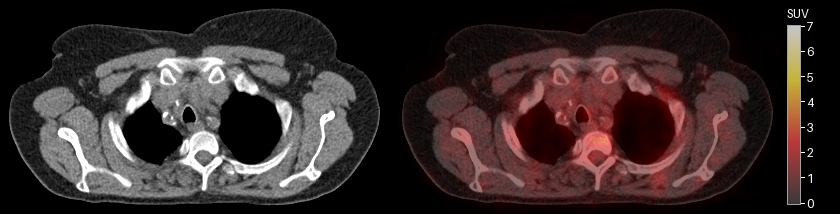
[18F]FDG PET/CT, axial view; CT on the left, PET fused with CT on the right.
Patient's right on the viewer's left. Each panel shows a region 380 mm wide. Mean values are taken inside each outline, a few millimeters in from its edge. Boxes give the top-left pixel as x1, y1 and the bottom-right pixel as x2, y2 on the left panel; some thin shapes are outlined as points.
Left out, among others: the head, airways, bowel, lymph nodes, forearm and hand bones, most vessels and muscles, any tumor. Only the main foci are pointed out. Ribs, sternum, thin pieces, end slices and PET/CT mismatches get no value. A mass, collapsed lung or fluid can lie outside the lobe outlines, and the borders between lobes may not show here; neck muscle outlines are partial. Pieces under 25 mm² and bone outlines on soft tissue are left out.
Level of the thoracic inlet.
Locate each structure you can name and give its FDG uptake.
Left upper lobe, x1=222 y1=94 x2=279 y2=162, SUVmean 0.6. Right upper lobe, x1=126 y1=103 x2=179 y2=162, SUVmean 0.6. The left thyroid lobe is at x1=191 y1=86 x2=203 y2=110. The left deep back muscles are at x1=209 y1=169 x2=236 y2=188, SUVmean 0.9. Right deep back muscles x1=166 y1=168 x2=199 y2=188: SUVmean 0.7. The left clavicle is at x1=208 y1=66 x2=224 y2=83, SUVmean 1.5. The right clavicle is at x1=159 y1=67 x2=176 y2=85, SUVmean 1.2. The left scapula is at outline 330,111 334,115 324,125 324,139 313,163 319,175 314,179 300,176 282,184 283,180 302,172 308,166 321,140 320,118. The right scapula is at outline 64,127 74,131 84,156 94,167 118,172 125,184 106,172 92,171 85,178 88,190 80,189 77,185 82,178 82,168 74,147 58,134, SUVmean 1.4. Sternum: x1=163 y1=58 x2=190 y2=72 and x1=193 y1=57 x2=218 y2=71. Vertebrae (parts of two levels) outline 203,131 215,137 218,151 211,153 200,148 193,154 195,161 204,168 214,158 221,158 221,162 208,172 204,188 201,171 192,165 177,164 189,153 191,137 and x1=225 y1=165 x2=233 y2=173: SUVmean 2.6. The right ribs are at x1=126 y1=81 x2=148 y2=113 and outline 111,121 121,131 128,153 133,161 117,147 109,127 and x1=180 y1=142 x2=187 y2=152. The left ribs are at x1=236 y1=74 x2=258 y2=94 and x1=276 y1=103 x2=290 y2=134 and outline 286,148 284,156 276,164 258,173 256,171 242,173 230,161 239,165 262,165 278,157.